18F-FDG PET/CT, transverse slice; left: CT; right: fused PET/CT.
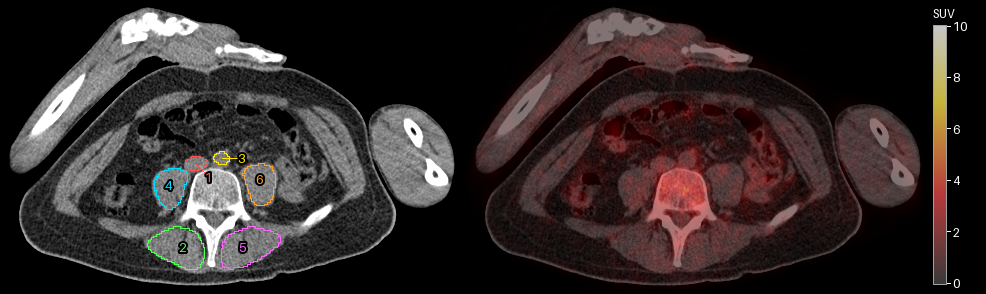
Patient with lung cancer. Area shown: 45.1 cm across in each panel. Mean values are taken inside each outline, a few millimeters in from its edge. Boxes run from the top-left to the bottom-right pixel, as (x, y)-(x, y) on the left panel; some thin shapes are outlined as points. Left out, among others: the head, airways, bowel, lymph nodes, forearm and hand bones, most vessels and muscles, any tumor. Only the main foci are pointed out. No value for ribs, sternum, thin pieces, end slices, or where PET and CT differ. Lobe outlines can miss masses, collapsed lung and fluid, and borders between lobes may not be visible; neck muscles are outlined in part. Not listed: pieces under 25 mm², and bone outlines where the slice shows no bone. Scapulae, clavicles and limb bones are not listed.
Level of the iliac crests.
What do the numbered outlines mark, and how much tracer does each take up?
1: inferior vena cava, SUVmean about 1.8
2: right deep back muscles, SUVmean about 0.8
3: aorta
4: right psoas, SUVmean about 1.2
5: left deep back muscles, SUVmean about 0.9
6: left psoas, SUVmean about 0.9
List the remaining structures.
Left hip bone: (301, 203)-(332, 227)
Vertebra: (182, 168)-(249, 266); SUVmean about 3.0